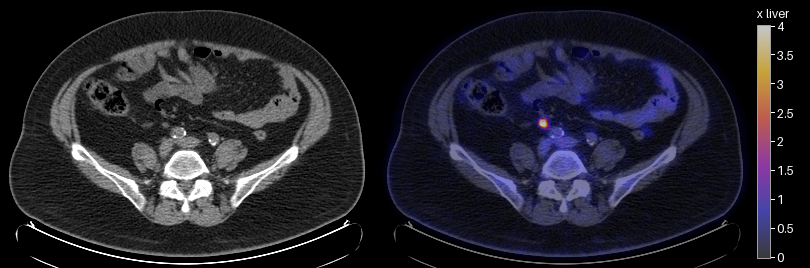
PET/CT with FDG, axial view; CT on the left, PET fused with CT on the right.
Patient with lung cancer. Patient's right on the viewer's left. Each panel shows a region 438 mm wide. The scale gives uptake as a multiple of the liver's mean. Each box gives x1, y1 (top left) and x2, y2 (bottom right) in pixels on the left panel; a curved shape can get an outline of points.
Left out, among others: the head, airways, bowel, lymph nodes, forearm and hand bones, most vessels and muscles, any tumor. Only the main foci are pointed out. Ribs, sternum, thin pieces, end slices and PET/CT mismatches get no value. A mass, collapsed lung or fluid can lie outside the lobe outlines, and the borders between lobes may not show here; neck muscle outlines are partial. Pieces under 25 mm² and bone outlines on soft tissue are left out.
Level of the iliac crests.
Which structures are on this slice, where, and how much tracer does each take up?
Outlined structures:
- Left iliac artery: x1=207 y1=133 x2=218 y2=145
- Right common iliac artery: x1=172 y1=127 x2=185 y2=138
- Left common iliac vein: x1=178 y1=137 x2=199 y2=147
- Right common iliac vein: x1=159 y1=139 x2=173 y2=154
- Left deep back muscles: x1=193 y1=197 x2=228 y2=224; mean uptake 0.3 times the liver's
- Right deep back muscles: x1=147 y1=195 x2=181 y2=223; mean uptake 0.3 times the liver's
- Left gluteus medius: x1=258 y1=167 x2=288 y2=189
- Right gluteus medius: outline 80,162 89,165 111,181 119,193 106,190 85,177 76,168 76,164; mean uptake 0.2 times the liver's
- Left psoas: x1=214 y1=140 x2=244 y2=167; mean uptake 0.3 times the liver's
- Right psoas: x1=132 y1=145 x2=156 y2=168; mean uptake 0.3 times the liver's
- Right iliacus: x1=98 y1=158 x2=128 y2=175
- Left ilium: outline 293,146 297,147 296,157 262,179 234,207 231,199 236,191 237,181 269,168; mean uptake 0.5 times the liver's
- Right ilium: outline 74,143 80,145 104,169 133,181 145,201 142,208 138,209 110,179 92,165 75,158 72,154; mean uptake 0.5 times the liver's
- Vertebra: x1=165 y1=151 x2=207 y2=178 and x1=189 y1=185 x2=206 y2=200 and x1=165 y1=186 x2=182 y2=199 and x1=182 y1=205 x2=187 y2=211; mean uptake 0.7 times the liver's
Further areas of uptake in the abdomen or pelvis: x1=160 y1=118 x2=169 y2=127; peak over 4 x liver, where the scale ends.